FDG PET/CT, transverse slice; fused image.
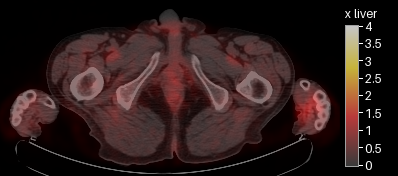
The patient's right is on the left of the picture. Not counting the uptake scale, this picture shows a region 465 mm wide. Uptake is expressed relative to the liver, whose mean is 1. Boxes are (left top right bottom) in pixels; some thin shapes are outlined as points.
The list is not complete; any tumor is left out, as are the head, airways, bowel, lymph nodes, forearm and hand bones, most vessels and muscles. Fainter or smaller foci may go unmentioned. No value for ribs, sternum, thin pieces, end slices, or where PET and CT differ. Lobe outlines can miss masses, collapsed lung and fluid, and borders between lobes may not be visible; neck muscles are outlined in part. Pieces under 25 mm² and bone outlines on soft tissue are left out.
Pelvic level.
[{"structure": "left gluteus maximus", "location": "(189 108 256 153)", "uptake": "mean uptake 0.3 times the liver's"}, {"structure": "right gluteus maximus", "location": "(93 109 162 154)", "uptake": "mean uptake 0.3 times the liver's"}, {"structure": "left iliopsoas", "location": "(245 67 249 71)"}, {"structure": "right iliopsoas", "location": "(90 57 102 68)"}, {"structure": "left inferior pubic (ischiopubic) ramus and ischium", "location": "outline 192,55 197,58 205,77 227,91 227,100 220,110 215,108 207,89 193,69 190,61", "uptake": "mean uptake 0.3 times the liver's"}, {"structure": "right inferior pubic (ischiopubic) ramus and ischium", "location": "outline 157,52 159,57 156,65 138,87 129,107 123,107 118,102 117,89 136,79", "uptake": "mean uptake 0.5 times the liver's"}, {"structure": "left femur", "location": "(237 71 272 103)", "uptake": "mean uptake 0.3 times the liver's"}, {"structure": "right femur", "location": "(70 67 103 100)", "uptake": "mean uptake 0.4 times the liver's"}]